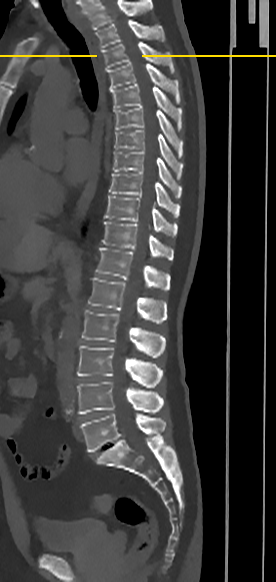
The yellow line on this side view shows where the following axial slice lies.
The line runs through the body of T3.
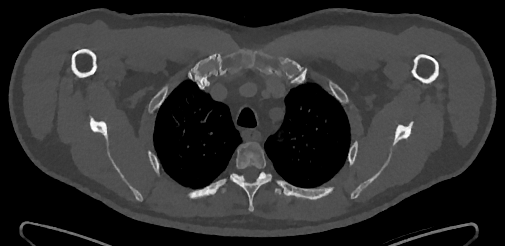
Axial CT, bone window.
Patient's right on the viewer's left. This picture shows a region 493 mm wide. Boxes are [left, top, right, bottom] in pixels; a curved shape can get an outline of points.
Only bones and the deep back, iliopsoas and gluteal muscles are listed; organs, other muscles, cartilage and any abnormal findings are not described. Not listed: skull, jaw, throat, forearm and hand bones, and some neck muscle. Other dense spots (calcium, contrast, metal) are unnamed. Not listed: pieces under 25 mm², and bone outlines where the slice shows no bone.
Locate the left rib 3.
At [348, 140, 358, 164].
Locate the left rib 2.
At [328, 80, 346, 100].
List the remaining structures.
Sternum: [220, 49, 277, 73]
T3: [235, 143, 265, 169] and outline 231,179 242,180 245,183 256,183 257,180 265,179 270,179 270,181 257,188 251,202 253,205 251,212 248,210 249,200 245,190 232,182
Right scapula: outline 91,117 97,122 102,120 105,123 110,156 118,166 119,172 125,181 141,194 141,201 137,201 134,198 133,191 123,181 109,159 105,140 101,136 96,135 89,127
Left rib 1: [280, 58, 306, 83]
Left humerus: [412, 53, 439, 83]
Right humerus: [71, 47, 96, 76]
Part of T4: [272, 186, 280, 195] and [220, 186, 227, 193] and [258, 174, 267, 179] and [232, 176, 242, 179]
Right rib 2: [148, 83, 169, 110]
Right paraspinal muscles: [214, 188, 246, 208]
Right rib 1: [188, 54, 222, 88]
Left rib 4: [276, 180, 335, 199]
Left scapula: outline 411,123 410,136 397,143 390,161 379,176 354,198 352,193 358,186 370,180 389,158 398,125 406,127
Left paraspinal muscles: [256, 188, 286, 210]
Right rib 3: [148, 149, 158, 174]
Right rib 4: outline 227,177 225,182 212,194 200,197 185,196 187,192 203,189